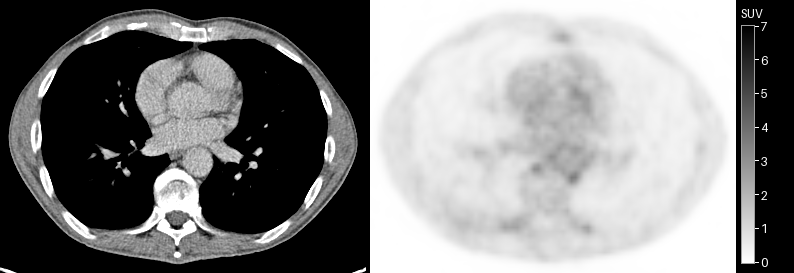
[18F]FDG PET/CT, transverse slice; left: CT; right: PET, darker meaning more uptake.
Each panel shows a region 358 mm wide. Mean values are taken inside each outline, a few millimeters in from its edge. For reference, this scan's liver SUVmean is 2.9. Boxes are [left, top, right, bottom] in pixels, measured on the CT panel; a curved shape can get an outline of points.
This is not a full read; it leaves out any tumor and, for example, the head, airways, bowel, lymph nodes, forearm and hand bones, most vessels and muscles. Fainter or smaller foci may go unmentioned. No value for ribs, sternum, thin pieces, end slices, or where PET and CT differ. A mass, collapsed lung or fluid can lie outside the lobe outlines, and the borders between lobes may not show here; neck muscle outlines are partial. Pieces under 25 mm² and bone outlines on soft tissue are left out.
Chest.
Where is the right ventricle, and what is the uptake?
At [183, 53, 236, 87]; SUVmean about 1.6, below the liver.
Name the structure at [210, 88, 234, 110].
Myocardium, SUVmean about 2.1, below the liver.
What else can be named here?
Left deep back muscles: [183, 234, 229, 253]; SUVmean about 0.9
Left upper lobe: [201, 39, 326, 150]; SUVmean about 0.5, well below the liver
Right middle lobe: [41, 31, 191, 129]; SUVmean about 0.5, well below the liver
Right lower lobe: [41, 119, 167, 229]; SUVmean about 0.8, well below the liver
Left ribs: [277, 45, 300, 63] and [320, 91, 331, 115] and [324, 137, 334, 161] and [304, 177, 320, 207] and [194, 208, 211, 230] and [255, 222, 288, 243]
Right ribs: [84, 27, 108, 44] and [38, 71, 55, 96] and [32, 122, 40, 152] and [41, 168, 52, 196] and [129, 207, 159, 233] and [64, 213, 94, 238]
Left lower lobe: [200, 139, 323, 232]; SUVmean about 0.6, well below the liver
Right atrium: [133, 61, 172, 118]; SUVmean about 1.8, below the liver
Aorta: [169, 84, 205, 115] and [183, 148, 212, 176]; SUVmean about 2.1, below the liver
Sternum: [179, 26, 207, 41]
Right deep back muscles: [135, 233, 172, 253]; SUVmean about 1.1
Left atrium: [153, 116, 222, 149]; SUVmean about 1.9, below the liver
Left ventricle: [207, 94, 214, 106]
Vertebrae (parts of two levels): [157, 170, 191, 184] and [158, 191, 197, 217] and [160, 221, 168, 226] and [184, 221, 192, 226] and [157, 225, 196, 244]